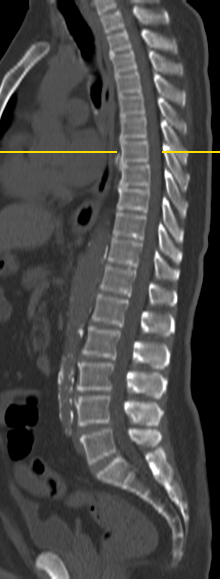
The yellow line on this side view shows where the following axial slice lies.
The slice is at T7.
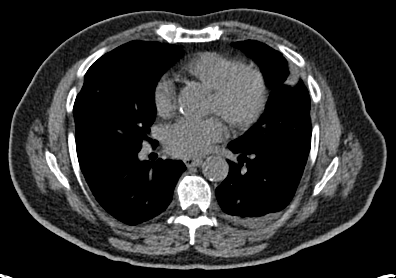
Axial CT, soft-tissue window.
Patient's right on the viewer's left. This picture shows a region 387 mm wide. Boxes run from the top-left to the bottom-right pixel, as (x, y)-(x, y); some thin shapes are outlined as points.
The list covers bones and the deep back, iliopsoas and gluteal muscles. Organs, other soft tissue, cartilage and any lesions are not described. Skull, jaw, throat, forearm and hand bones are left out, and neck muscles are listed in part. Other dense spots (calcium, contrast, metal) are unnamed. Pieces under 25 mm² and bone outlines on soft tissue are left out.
[{"structure": "part of T6", "location": "(189, 229)-(194, 242)"}, {"structure": "T7 vertebra", "location": "(178, 177)-(210, 211) and (169, 215)-(216, 228)"}, {"structure": "left 5th rib", "location": "(280, 46)-(304, 65)"}, {"structure": "left 6th rib", "location": "(309, 77)-(319, 102)"}, {"structure": "left 7th rib", "location": "(311, 126)-(317, 163)"}, {"structure": "right 5th rib", "location": "(77, 49)-(103, 76)"}, {"structure": "right 6th rib", "location": "(67, 89)-(76, 111)"}, {"structure": "right 7th rib", "location": "(69, 134)-(86, 194)"}, {"structure": "sternum", "location": "(174, 28)-(213, 41)"}, {"structure": "left scapula", "location": "(314, 158)-(337, 193)"}, {"structure": "right scapula", "location": "(46, 152)-(68, 187)"}, {"structure": "left deep back muscles", "location": "(198, 228)-(236, 250)"}, {"structure": "right deep back muscles", "location": "(148, 226)-(187, 248)"}]